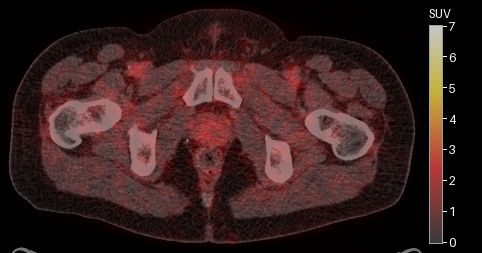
[18F]FDG PET/CT, transverse slice; fused image.
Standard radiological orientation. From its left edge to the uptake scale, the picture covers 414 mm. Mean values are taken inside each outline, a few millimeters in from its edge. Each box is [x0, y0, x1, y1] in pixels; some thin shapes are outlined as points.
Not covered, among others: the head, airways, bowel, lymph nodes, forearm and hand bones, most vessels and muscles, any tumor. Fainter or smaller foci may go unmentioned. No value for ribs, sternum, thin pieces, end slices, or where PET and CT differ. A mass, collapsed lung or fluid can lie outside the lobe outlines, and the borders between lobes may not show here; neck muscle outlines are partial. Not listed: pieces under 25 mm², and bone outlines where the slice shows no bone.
Pelvic level.
On this slice:
Right femoral artery: [129, 62, 137, 70]
Left gluteus maximus: [232, 164, 371, 218]; mean SUV 0.7
Right gluteus maximus: [46, 150, 183, 215]; mean SUV 0.7
Left iliopsoas muscle: [306, 82, 330, 104]; mean SUV 0.9
Right iliopsoas muscle: [95, 71, 123, 93]; mean SUV 0.8
Left ischium: [266, 136, 293, 183]; mean SUV 1.0
Left pubis: [214, 67, 240, 107]; mean SUV 1.0
Right ischium: [129, 130, 156, 175]; mean SUV 1.0
Right pubis: [183, 68, 211, 106]; mean SUV 0.8
Coccyx or lowest sacrum: [203, 198, 211, 206]
Left femur: [305, 108, 373, 159]; mean SUV 0.6
Right femur: [49, 98, 121, 147]; mean SUV 0.7